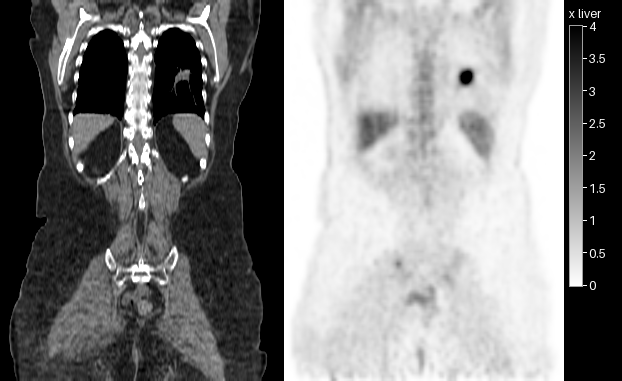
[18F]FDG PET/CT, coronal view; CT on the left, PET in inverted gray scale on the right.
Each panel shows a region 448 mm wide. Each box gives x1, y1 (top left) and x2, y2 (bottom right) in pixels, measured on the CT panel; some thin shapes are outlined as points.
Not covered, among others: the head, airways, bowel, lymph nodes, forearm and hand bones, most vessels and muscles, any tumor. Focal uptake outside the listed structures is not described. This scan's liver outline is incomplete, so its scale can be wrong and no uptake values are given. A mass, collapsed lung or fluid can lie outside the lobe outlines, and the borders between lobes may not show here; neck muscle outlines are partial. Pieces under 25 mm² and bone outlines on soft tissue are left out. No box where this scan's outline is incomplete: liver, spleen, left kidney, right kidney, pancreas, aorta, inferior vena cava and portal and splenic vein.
The plane lies in the back part of the trunk.
| Structure | Location |
|---|---|
| left lower lobe | x1=153 y1=41 x2=204 y2=121 |
| right lower lobe | x1=74 y1=50 x2=126 y2=118 |
| left upper lobe | x1=161 y1=28 x2=200 y2=68 |
| right upper lobe | x1=84 y1=31 x2=122 y2=55 |
| left deep back muscles | x1=144 y1=166 x2=176 y2=264 and x1=144 y1=12 x2=159 y2=33 |
| right deep back muscles | x1=106 y1=166 x2=138 y2=268 and x1=122 y1=12 x2=138 y2=33 |
| left gluteus maximus | x1=158 y1=256 x2=222 y2=380 |
| right gluteus maximus | x1=53 y1=256 x2=120 y2=358 |
| left ilium | x1=165 y1=247 x2=177 y2=268 |
| right ilium | x1=106 y1=250 x2=115 y2=268 |
| sacrum | x1=114 y1=259 x2=167 y2=286 |
| left scapula | outline 209,0 209,11 206,19 206,24 209,28 210,33 212,34 217,62 218,80 215,80 215,53 207,28 203,27 202,24 192,24 191,21 187,21 187,19 198,19 199,16 202,15 203,9 205,8 |
| right scapula | outline 80,9 84,9 84,11 87,12 87,15 90,16 90,18 88,19 88,21 84,21 83,24 81,24 80,27 77,28 68,58 66,59 64,74 61,83 59,83 59,59 62,55 62,50 64,49 67,37 72,37 75,33 76,28 78,27 80,21 |
| vertebrae (parts of 13 levels) | x1=139 y1=12 x2=141 y2=18 and x1=139 y1=22 x2=142 y2=33 and x1=124 y1=28 x2=129 y2=36 and x1=151 y1=28 x2=157 y2=33 and x1=132 y1=31 x2=149 y2=40 and x1=130 y1=41 x2=138 y2=49 and x1=144 y1=41 x2=151 y2=49 and x1=132 y1=56 x2=149 y2=68 and x1=130 y1=69 x2=148 y2=83 and x1=129 y1=84 x2=148 y2=96 and x1=128 y1=97 x2=146 y2=111 and x1=128 y1=112 x2=146 y2=127 and x1=139 y1=125 x2=148 y2=136 and x1=128 y1=128 x2=135 y2=140 and x1=129 y1=144 x2=137 y2=161 and x1=141 y1=144 x2=149 y2=165 and x1=148 y1=159 x2=151 y2=171 and x1=138 y1=169 x2=143 y2=183 and x1=139 y1=194 x2=144 y2=208 |
| right ribs | x1=109 y1=25 x2=123 y2=33 and x1=88 y1=28 x2=101 y2=36 and x1=125 y1=41 x2=129 y2=46 and x1=80 y1=44 x2=86 y2=52 and x1=128 y1=53 x2=132 y2=61 and x1=76 y1=56 x2=80 y2=65 and x1=74 y1=72 x2=77 y2=80 and x1=73 y1=94 x2=75 y2=102 and x1=69 y1=112 x2=72 y2=124 and x1=125 y1=112 x2=127 y2=118 and x1=69 y1=137 x2=72 y2=149 and x1=120 y1=150 x2=125 y2=161 and x1=77 y1=162 x2=82 y2=171 and x1=97 y1=175 x2=109 y2=183 |
| left ribs | x1=158 y1=25 x2=173 y2=30 and x1=177 y1=25 x2=194 y2=33 and x1=152 y1=41 x2=156 y2=46 and x1=196 y1=41 x2=202 y2=49 and x1=149 y1=53 x2=151 y2=61 and x1=202 y1=56 x2=206 y2=68 and x1=202 y1=75 x2=206 y2=83 and x1=202 y1=91 x2=206 y2=102 and x1=147 y1=94 x2=149 y2=102 and x1=205 y1=112 x2=208 y2=124 and x1=149 y1=112 x2=150 y2=118 and x1=150 y1=128 x2=151 y2=133 and x1=206 y1=134 x2=209 y2=146 and x1=152 y1=150 x2=157 y2=158 and x1=201 y1=159 x2=205 y2=168 and x1=183 y1=175 x2=187 y2=180 |